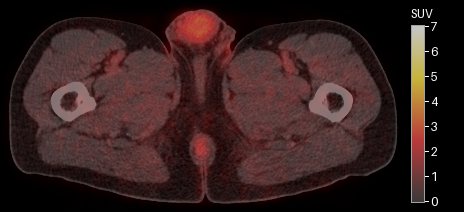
[18F]FDG PET/CT, axial slice; fused image.
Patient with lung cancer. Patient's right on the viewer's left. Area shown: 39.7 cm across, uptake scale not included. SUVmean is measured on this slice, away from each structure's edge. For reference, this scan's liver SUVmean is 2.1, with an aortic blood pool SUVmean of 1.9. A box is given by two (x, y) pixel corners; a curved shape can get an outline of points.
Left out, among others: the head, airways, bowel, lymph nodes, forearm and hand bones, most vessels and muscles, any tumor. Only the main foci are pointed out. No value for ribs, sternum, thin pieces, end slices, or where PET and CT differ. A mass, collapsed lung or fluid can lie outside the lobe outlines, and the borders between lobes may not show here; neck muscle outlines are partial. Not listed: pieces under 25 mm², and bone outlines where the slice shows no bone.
Upper thighs.
The left gluteus maximus is at (240, 130)-(356, 183), SUVmean 0.6. Right gluteus maximus (41, 130)-(165, 180): SUVmean 0.6. The left femur is at (309, 83)-(352, 121), SUVmean 0.5. Right femur (51, 81)-(95, 121): SUVmean 0.6.